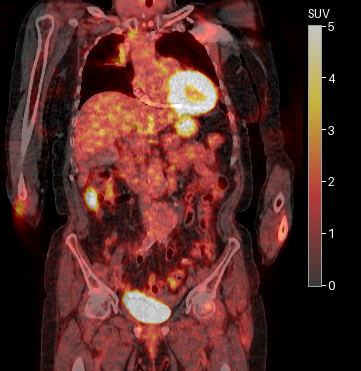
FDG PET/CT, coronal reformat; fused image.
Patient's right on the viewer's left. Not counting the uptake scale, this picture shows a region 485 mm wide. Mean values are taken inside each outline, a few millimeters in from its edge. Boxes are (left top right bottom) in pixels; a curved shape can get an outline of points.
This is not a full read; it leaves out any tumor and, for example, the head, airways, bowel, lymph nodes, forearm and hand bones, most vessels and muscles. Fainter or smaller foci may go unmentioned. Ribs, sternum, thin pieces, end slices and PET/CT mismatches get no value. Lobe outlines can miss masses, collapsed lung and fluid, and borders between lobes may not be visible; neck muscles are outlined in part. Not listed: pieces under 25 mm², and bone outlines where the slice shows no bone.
The plane lies in the front part of the trunk.
Anatomy and uptake:
- Urinary bladder: (127 300 170 321); peak above SUV 5, the top of the scale
- Gallbladder: (102 152 116 164)
- Liver: (75 92 179 186); SUVmean 2.0
- Right lower lobe: (79 86 101 106)
- Right middle lobe: (81 69 133 96); SUVmean 0.4
- Left upper lobe: (155 32 218 85) and (220 105 226 111); SUVmean 0.6
- Right upper lobe: (82 34 123 72); SUVmean 0.6
- Pancreas: (161 133 179 149) and (127 154 143 175); SUVmean 1.6
- Stomach: (174 116 198 138); SUVmean 4.2
- Left thyroid lobe: (144 0 161 14); SUVmean 1.5
- Right thyroid lobe: (131 0 143 14); SUVmean 1.6
- Myocardium: (168 71 217 110); above SUV 5, the top of the scale
- Right atrium: (132 75 158 104); SUVmean 1.9
- Left ventricle: (184 75 212 106); SUVmean 4.8
- Right ventricle: (155 90 184 108); SUVmean 2.8
- Aorta: (132 36 163 87) and (150 202 176 233) and (146 159 167 196); SUVmean 1.8
- Left common iliac artery: (157 232 165 241)
- Left iliac artery: (181 259 189 263)
- Right common iliac artery: (138 232 156 252); SUVmean 1.5
- Right iliac artery: (114 277 117 280)
- Left external iliac vein: (185 275 191 286)
- Right iliac vein: (114 279 121 288)
- Inferior vena cava: (138 165 150 222); SUVmean 1.3
- Portal and splenic vein: (121 126 149 151) and (163 142 167 149); SUVmean 1.7
- Junction of the right ventricular outflow tract and the main pulmonary artery: (159 56 181 78); SUVmean 2.2
- Left gluteus medius: (232 253 245 295); SUVmean 0.9
- Right gluteus medius: (57 247 72 304); SUVmean 0.8
- Left gluteus minimus: (221 264 231 303); SUVmean 0.8
- Right gluteus minimus: (72 257 83 301); SUVmean 0.9
- Left iliopsoas: outline 226,245 225,256 214,268 214,271 208,274 200,284 192,284 191,270 196,270 202,266 211,266 222,254 and (207 313 223 340); SUVmean 1.2
- Right iliopsoas: outline 118,247 122,249 120,261 113,274 111,286 105,286 91,271 82,258 82,253 91,262 99,262 106,266 110,263 110,259 and (84 322 93 338); SUVmean 1.1
- Left ilium and acetabulum: outline 232,236 237,240 239,246 226,262 214,289 214,297 201,297 196,303 190,305 188,312 185,312 185,300 188,292 200,285 223,261 229,248 229,238; SUVmean 1.0
- Left pubic bone: (161 326 167 334)
- Right ilium and acetabulum: outline 71,232 75,234 76,248 90,271 105,287 108,287 115,294 118,305 116,312 114,312 111,303 107,303 101,297 91,297 89,295 88,285 79,260 65,241 66,236; SUVmean 1.1
- Right pubic bone: (134 326 139 336)
- Left clavicle: (156 6 192 27); SUVmean 1.1
- Right clavicle: (124 19 136 31) and (88 7 103 18); SUVmean 1.1
- Left femur: (192 298 214 318) and (220 362 229 370); SUVmean 1.3
- Right femur: (84 296 109 318) and (72 358 83 370); SUVmean 0.7
- Right humerus: outline 41,15 51,15 54,27 47,41 45,66 34,121 22,158 21,133 23,118 30,75 38,46 38,32 35,21 and (18 172 26 199); SUVmean 0.7
- Right scapula: (70 19 76 25)
- Right ribs: (109 28 121 33) and (94 37 99 44) and (84 52 88 59) and (79 67 81 76) and (77 86 79 93) and (75 99 78 108) and (72 118 76 125) and (70 137 73 145) and (70 157 76 170) and (69 174 72 179)
- Left ribs: (177 24 184 31) and (190 32 195 38) and (205 47 208 53) and (213 62 215 70) and (219 81 222 89) and (225 96 229 104) and (229 114 232 121) and (233 135 236 145) and (232 156 235 162)
On PET there is increased uptake at (123 290 169 321), in or next to the urinary bladder (peak above SUV 5, the top of the scale).
Further areas of uptake in the abdomen or pelvis: (85 191 95 207); peak above SUV 5, the top of the scale.